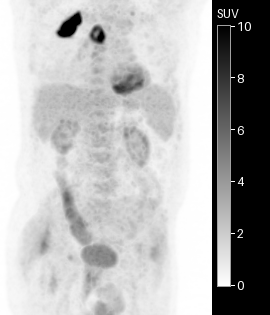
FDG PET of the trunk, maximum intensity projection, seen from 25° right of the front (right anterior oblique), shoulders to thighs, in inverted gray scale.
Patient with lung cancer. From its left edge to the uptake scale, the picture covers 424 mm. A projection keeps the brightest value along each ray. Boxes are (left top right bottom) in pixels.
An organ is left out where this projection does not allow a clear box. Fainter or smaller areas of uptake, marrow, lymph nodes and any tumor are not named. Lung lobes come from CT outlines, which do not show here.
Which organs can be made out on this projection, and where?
The heart is at (83 50 153 96), SUV up to 8.2 here. The liver is at (29 83 133 149), around SUV 2.4 as projected. The spleen is at (120 83 178 141), around SUV 2.2 as projected. Right kidney, (46 116 83 158), SUV up to 4.4 here. The left kidney is at (119 122 153 168), SUV up to 4.8 here. Bladder, (78 239 121 272), SUV up to 5.2 here.
Increased uptake in the chest, right of the midline covers (54 10 83 39) (peak above the display maximum of SUV 10). There is a focus of increased uptake in the chest, right of the midline (peak above the display maximum of SUV 10), at (87 23 107 45). There is a focus of increased uptake over the right gluteus minimus (SUV up to 5.0 here), at (40 239 47 249). There is a focus of increased uptake in the chest, right of the midline (SUV up to 3.8 here), at (89 48 100 59).
Further increased uptake at (62 190 85 237) (SUV up to 6.2 here) lies outside the named organs, though on this projection it may overlap them.